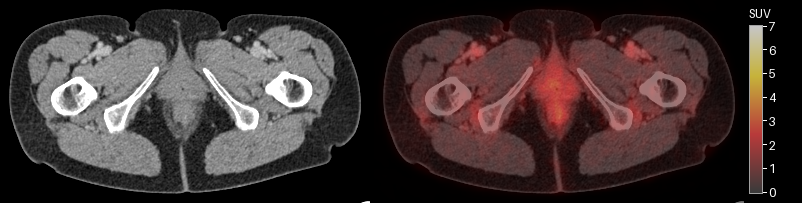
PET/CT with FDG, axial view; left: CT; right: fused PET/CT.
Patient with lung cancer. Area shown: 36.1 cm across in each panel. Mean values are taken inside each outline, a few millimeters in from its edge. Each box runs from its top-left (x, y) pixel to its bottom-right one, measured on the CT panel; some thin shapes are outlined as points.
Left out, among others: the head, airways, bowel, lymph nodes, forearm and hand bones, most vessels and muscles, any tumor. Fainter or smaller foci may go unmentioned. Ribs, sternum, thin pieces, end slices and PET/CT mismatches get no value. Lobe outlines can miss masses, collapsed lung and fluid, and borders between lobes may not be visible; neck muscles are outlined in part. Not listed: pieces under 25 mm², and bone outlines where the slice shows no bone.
Pelvis.
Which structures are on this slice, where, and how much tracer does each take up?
Left gluteus maximus (207, 115) to (309, 174): SUVmean 0.6. The right gluteus maximus is at (53, 124) to (157, 172), SUVmean 0.7. Left iliopsoas at (269, 64) to (278, 72). Right iliopsoas at (78, 65) to (92, 77). Left inferior pubic (ischiopubic) ramus and ischium, outline (202, 69) (211, 72) (235, 101) (257, 110) (254, 128) (239, 128) (229, 105) (222, 100), SUVmean 1.0. Right inferior pubic (ischiopubic) ramus and ischium, outline (155, 67) (157, 74) (131, 105) (123, 129) (110, 131) (104, 118) (106, 109) (128, 99), SUVmean 1.1. The left femur is at (266, 72) to (312, 106), SUVmean 0.8. Right femur (51, 77) to (96, 115): SUVmean 0.9.